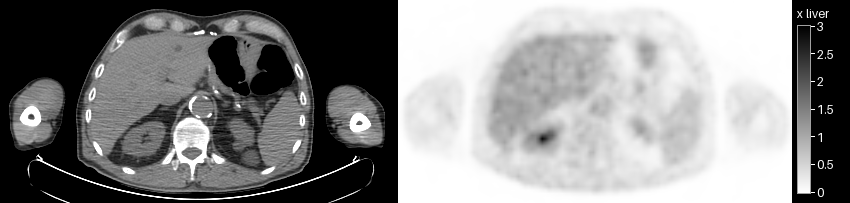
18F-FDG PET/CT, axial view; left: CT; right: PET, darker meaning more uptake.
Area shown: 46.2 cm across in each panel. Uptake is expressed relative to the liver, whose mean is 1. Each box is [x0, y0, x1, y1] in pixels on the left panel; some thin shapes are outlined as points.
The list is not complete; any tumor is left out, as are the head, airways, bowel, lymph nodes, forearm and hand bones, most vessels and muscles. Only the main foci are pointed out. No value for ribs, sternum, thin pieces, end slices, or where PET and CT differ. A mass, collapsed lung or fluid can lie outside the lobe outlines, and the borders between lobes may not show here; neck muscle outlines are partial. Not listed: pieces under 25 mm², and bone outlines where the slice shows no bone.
The slice passes through the abdomen.
Structures:
Left adrenal gland: [223, 101, 227, 105]
Right adrenal gland: [160, 106, 167, 109]
Left kidney: [230, 118, 253, 144]; mean uptake 0.9 times the liver's
Right kidney: [122, 121, 165, 155]; mean uptake 1.1 times the liver's
Liver: [91, 33, 213, 153]; mean uptake on this slice 1.0 times the whole liver's mean
Spleen: [258, 91, 298, 164]; mean uptake 0.7 times the liver's
Stomach: [208, 35, 261, 77]; mean uptake 0.6 times the liver's
Aorta: [189, 95, 212, 117]; mean uptake 0.8 times the liver's
Inferior vena cava: [160, 94, 180, 104]
Left deep back muscles: [196, 166, 253, 186]; mean uptake 0.4 times the liver's
Right deep back muscles: [141, 166, 188, 185]; mean uptake 0.4 times the liver's
Left humerus: [350, 113, 369, 131]; mean uptake 0.2 times the liver's
Right humerus: [20, 105, 40, 126]; mean uptake 0.2 times the liver's
Vertebra: [172, 118, 210, 178]; mean uptake 0.6 times the liver's
Right ribs: [113, 37, 121, 49] and [95, 64, 103, 77] and [89, 88, 94, 100] and [86, 110, 90, 122] and [93, 142, 101, 154] and [162, 149, 174, 163] and [122, 168, 133, 173]
Left ribs: [295, 64, 302, 78] and [300, 92, 305, 104] and [300, 116, 304, 125] and [293, 141, 300, 151] and [211, 154, 224, 163] and [262, 167, 274, 173]
On PET there is increased uptake at [141, 135, 150, 142], in or next to the right kidney (peak uptake 2.9 times the liver's mean).